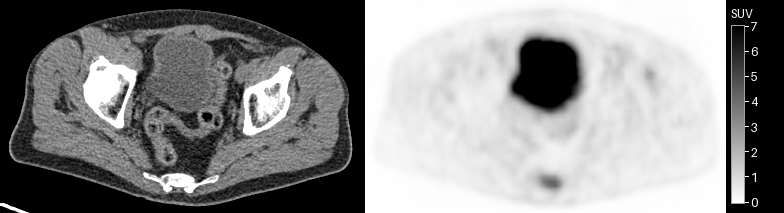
[18F]FDG PET/CT, axial view; CT on the left, PET in inverted gray scale on the right.
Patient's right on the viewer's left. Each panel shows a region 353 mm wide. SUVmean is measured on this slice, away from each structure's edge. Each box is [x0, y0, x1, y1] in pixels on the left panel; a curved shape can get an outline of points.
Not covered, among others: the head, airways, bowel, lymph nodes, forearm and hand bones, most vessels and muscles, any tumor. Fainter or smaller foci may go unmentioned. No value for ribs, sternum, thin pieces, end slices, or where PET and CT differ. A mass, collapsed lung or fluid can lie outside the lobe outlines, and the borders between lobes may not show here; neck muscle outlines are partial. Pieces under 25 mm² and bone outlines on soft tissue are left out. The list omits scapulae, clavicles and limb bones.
The slice passes through the pelvis.
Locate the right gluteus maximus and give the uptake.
Outline 41,115 93,133 125,153 139,169 142,182 132,182 83,158 41,148 35,138; SUVmean 0.5.
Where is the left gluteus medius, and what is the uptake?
At [272, 67, 339, 143]; SUVmean 0.6.
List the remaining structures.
Left iliopsoas: [246, 49, 297, 81]; SUVmean 0.9
Left iliac vein: [235, 62, 248, 81]
Left hip bone: [244, 66, 290, 134]; SUVmean 0.9
Right gluteus medius: [32, 53, 66, 120]; SUVmean 0.7
Left gluteus minimus: outline 301,66 307,69 311,90 307,108 293,125 274,131 294,101; SUVmean 0.7
Sacrum: [144, 174, 218, 191]; SUVmean 3.1
Right gluteus minimus: outline 72,59 80,94 94,115 78,109 64,89 64,73; SUVmean 0.8
Left gluteus maximus: [223, 136, 333, 185]; SUVmean 0.6
Right hip bone: [84, 57, 135, 128]; SUVmean 0.6
Right iliopsoas: [86, 31, 131, 65]; SUVmean 0.7
Right iliac vein: [129, 46, 140, 61]
Right iliac artery: [120, 36, 130, 46]
There is also increased uptake at [146, 37, 215, 112] (peak above SUV 7, the top of the scale).